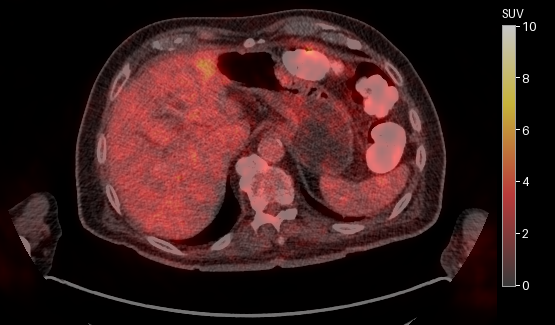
18F-FDG PET/CT, axial slice; PET fused with CT.
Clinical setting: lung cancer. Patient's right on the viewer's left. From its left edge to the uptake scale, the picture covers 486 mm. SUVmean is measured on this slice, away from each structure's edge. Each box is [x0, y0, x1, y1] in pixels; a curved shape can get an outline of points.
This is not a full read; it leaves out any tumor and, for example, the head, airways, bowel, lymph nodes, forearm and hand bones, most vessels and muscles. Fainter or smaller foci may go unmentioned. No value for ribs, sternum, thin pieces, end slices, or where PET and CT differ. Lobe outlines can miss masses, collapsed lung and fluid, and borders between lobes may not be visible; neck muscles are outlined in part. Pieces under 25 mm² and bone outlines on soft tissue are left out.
Level of the lung bases and upper abdomen.
[{"structure": "liver", "location": "[107, 49, 249, 237]", "uptake": "SUVmean about 2.9"}, {"structure": "left lower lobe", "location": "[304, 192, 341, 219]"}, {"structure": "right lower lobe", "location": "outline 228,187 240,208 226,233 203,243 182,242 201,234 216,220 227,199"}, {"structure": "spleen", "location": "[319, 164, 409, 216]", "uptake": "SUVmean about 2.4"}, {"structure": "stomach", "location": "[214, 49, 352, 174]", "uptake": "SUVmean about 1.4; within 1 cm of its outline or inside it: peak SUV 5.4 in this picture"}, {"structure": "aorta", "location": "[257, 137, 284, 162]", "uptake": "SUVmean about 2.5"}, {"structure": "portal and splenic vein", "location": "[165, 104, 189, 123]"}, {"structure": "left deep back muscles", "location": "[284, 220, 329, 242]", "uptake": "SUVmean about 1.2"}, {"structure": "right deep back muscles", "location": "[231, 226, 273, 251]", "uptake": "SUVmean about 1.0"}, {"structure": "vertebra", "location": "[236, 155, 293, 211] and [253, 210, 296, 229]", "uptake": "SUVmean about 2.2"}, {"structure": "right ribs", "location": "[111, 67, 129, 96] and [97, 135, 106, 162] and [107, 184, 119, 213] and [211, 235, 229, 249] and [147, 237, 180, 253]"}, {"structure": "left ribs", "location": "[385, 63, 401, 83] and [410, 109, 420, 129] and [418, 146, 424, 168] and [390, 193, 410, 217] and [333, 224, 363, 233]"}]
There is a focus of increased uptake in the lower chest or upper abdomen, left of the midline (peak SUV 4.8 in this picture), at [305, 47, 312, 54].